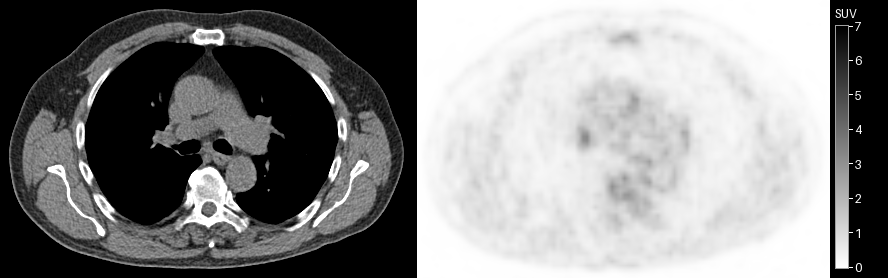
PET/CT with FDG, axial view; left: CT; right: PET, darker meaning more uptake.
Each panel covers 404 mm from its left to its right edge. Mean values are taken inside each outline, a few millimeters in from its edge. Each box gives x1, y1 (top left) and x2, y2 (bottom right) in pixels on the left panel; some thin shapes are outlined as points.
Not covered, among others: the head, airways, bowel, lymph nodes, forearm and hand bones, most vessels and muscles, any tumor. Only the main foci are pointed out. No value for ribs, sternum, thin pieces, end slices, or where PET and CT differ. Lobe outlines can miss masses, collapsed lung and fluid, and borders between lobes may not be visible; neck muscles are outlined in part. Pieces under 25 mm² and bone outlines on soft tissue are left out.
Thoracic level.
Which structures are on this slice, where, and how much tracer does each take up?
[{"structure": "left lower lobe", "location": "x1=236 y1=156 x2=325 y2=222", "uptake": "SUVmean 0.5"}, {"structure": "right lower lobe", "location": "x1=101 y1=156 x2=200 y2=224", "uptake": "SUVmean 0.6"}, {"structure": "left upper lobe", "location": "x1=215 y1=46 x2=337 y2=178", "uptake": "SUVmean 0.4"}, {"structure": "right upper lobe", "location": "x1=86 y1=43 x2=203 y2=184", "uptake": "SUVmean 0.5"}, {"structure": "aorta", "location": "x1=175 y1=77 x2=215 y2=113 and x1=226 y1=156 x2=255 y2=192", "uptake": "SUVmean 1.3"}, {"structure": "pulmonary artery", "location": "x1=173 y1=94 x2=265 y2=152", "uptake": "SUVmean 1.4"}, {"structure": "left deep back muscles", "location": "x1=215 y1=225 x2=249 y2=247", "uptake": "SUVmean 0.6"}, {"structure": "right deep back muscles", "location": "x1=167 y1=225 x2=205 y2=247", "uptake": "SUVmean 0.7"}, {"structure": "left scapula", "location": "outline 360,160 365,161 368,165 352,180 344,201 314,225 315,220 322,213 345,195 349,187 350,173"}, {"structure": "right scapula", "location": "outline 54,165 63,167 71,200 83,214 93,218 99,224 104,232 102,235 95,224 89,218 81,215 70,203 63,179 48,170"}, {"structure": "sternum", "location": "x1=192 y1=29 x2=224 y2=44"}, {"structure": "vertebrae (parts of two levels)", "location": "x1=198 y1=168 x2=222 y2=181 and outline 195,171 204,182 225,185 223,207 242,219 245,229 239,232 223,219 209,225 190,221 175,229 176,220 189,216 195,207 189,182", "uptake": "SUVmean 1.9"}, {"structure": "right ribs", "location": "x1=87 y1=71 x2=108 y2=105 and x1=76 y1=123 x2=83 y2=148 and x1=79 y1=162 x2=92 y2=184 and x1=185 y1=195 x2=191 y2=207 and x1=95 y1=196 x2=115 y2=221"}, {"structure": "left ribs", "location": "x1=312 y1=74 x2=334 y2=104 and x1=338 y1=119 x2=345 y2=141 and x1=329 y1=157 x2=339 y2=181 and x1=226 y1=193 x2=239 y2=210 and x1=287 y1=202 x2=319 y2=230"}]